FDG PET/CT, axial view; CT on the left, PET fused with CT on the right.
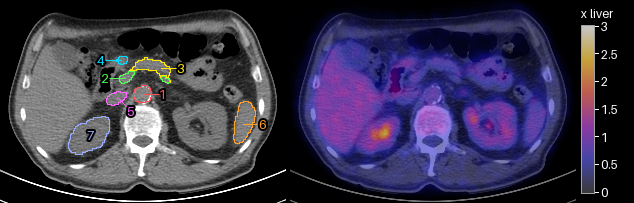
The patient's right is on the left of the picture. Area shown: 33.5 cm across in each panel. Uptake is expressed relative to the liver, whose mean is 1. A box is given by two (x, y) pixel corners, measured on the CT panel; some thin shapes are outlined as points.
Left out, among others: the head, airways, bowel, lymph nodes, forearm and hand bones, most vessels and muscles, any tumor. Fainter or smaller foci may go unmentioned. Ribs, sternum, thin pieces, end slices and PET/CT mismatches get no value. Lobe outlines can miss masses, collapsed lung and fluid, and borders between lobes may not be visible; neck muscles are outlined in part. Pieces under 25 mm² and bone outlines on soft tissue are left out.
Abdomen.
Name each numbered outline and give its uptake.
1: aorta, about 0.8 x liver
2: portal or splenic vein
3: pancreas, about 0.7 x liver
4: stomach with its contents
5: IVC
6: spleen, about 0.8 x liver
7: right kidney, about 1.3 x liver
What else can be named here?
Gallbladder: (52, 42)-(77, 69); about 0.6 x liver
Left kidney: (173, 102)-(227, 148); about 1.0 x liver
Liver: (27, 46)-(92, 152); mean uptake on this slice 1.1 times the whole liver's mean
Left paraspinal muscles: (146, 155)-(207, 183); about 0.3 x liver
Right paraspinal muscles: (83, 157)-(137, 181); about 0.3 x liver
Vertebra: (124, 106)-(168, 175); about 1.0 x liver
Right ribs: (23, 76)-(28, 88) and (21, 108)-(24, 120) and (37, 146)-(46, 156) and (70, 165)-(82, 167)
Left ribs: (253, 68)-(261, 81) and (259, 99)-(263, 113) and (240, 140)-(250, 151) and (205, 161)-(218, 163)
On PET there is increased uptake at (89, 128)-(97, 136), in or next to the right kidney (up to 2.5 x liver).